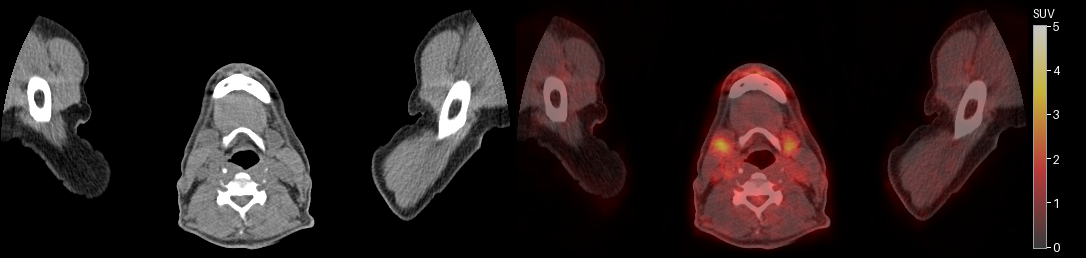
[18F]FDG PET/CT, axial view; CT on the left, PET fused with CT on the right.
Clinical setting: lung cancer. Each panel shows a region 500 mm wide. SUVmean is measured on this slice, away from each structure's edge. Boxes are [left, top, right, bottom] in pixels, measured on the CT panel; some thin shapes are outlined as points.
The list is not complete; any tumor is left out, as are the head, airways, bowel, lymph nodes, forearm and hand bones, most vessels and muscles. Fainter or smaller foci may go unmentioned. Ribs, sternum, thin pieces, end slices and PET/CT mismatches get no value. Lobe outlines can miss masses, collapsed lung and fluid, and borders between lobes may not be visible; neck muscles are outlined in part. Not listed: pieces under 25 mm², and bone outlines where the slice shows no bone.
Level of the middle cervical spine.
Anatomy and uptake:
- Left deep back muscles (part): [251, 211, 262, 224]
- Left humerus: [438, 80, 470, 139]; SUVmean about 0.6
- Right humerus: [28, 76, 51, 122]; SUVmean about 0.5
- Cervical vertebrae (parts of two levels): [235, 173, 248, 178] and outline 229,182 238,188 254,182 254,189 263,191 265,200 262,203 255,201 241,216 240,211 231,204 220,204 217,201 218,191 225,193